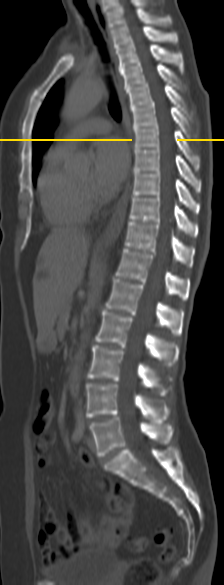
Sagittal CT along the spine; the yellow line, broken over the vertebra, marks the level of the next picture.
The slice is at T7.
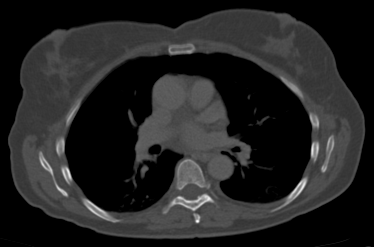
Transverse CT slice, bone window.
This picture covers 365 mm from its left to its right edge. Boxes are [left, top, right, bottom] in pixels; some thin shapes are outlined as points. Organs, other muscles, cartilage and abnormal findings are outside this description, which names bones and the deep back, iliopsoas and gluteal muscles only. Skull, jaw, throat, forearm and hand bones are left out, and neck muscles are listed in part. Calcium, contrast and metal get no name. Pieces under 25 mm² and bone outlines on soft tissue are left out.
Anatomy:
- Part of T6: [193, 213, 198, 221]
- T7 vertebra: [176, 159, 205, 189] and outline 202,195 208,195 215,203 206,201 195,209 190,209 183,204 173,204 165,214 162,214 162,207 165,207 176,196 192,201
- Left 4th rib: [281, 78, 302, 98]
- Left 5th rib: [310, 113, 318, 127]
- Left 6th rib: [312, 142, 318, 163]
- Left 7th rib: [270, 178, 306, 212]
- Right 4th rib: [65, 101, 80, 124]
- Right 5th rib: [56, 138, 63, 155]
- Right 6th rib: [62, 167, 71, 184]
- Right 7th rib: [82, 199, 121, 221]
- Sternum: [168, 44, 194, 53]
- Left scapula: [321, 136, 334, 171]
- Right scapula: [39, 153, 66, 195]
- Left deep back muscles: [201, 205, 235, 223]
- Right deep back muscles: [153, 207, 191, 224]